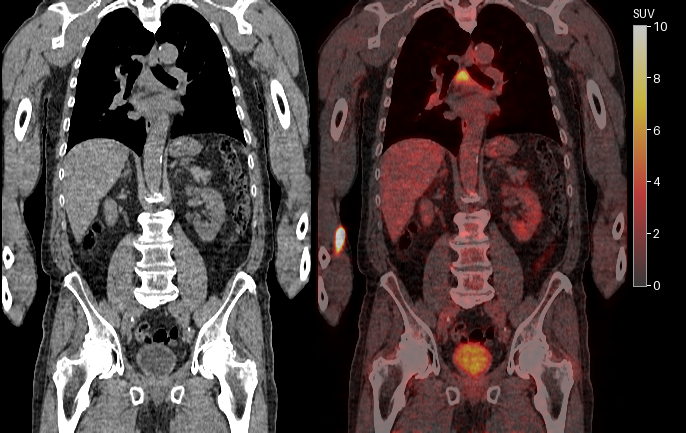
[18F]FDG PET/CT, coronal view; CT on the left, PET fused with CT on the right.
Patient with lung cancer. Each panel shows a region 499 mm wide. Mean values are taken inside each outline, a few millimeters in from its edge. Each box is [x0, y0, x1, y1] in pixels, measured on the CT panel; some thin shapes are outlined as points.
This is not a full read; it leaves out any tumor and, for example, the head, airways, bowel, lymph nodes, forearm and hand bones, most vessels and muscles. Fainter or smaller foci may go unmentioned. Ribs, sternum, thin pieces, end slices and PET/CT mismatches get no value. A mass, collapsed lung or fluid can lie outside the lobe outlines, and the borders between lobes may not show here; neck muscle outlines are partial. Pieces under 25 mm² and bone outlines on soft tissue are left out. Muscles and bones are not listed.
The plane lies in the middle of the trunk.
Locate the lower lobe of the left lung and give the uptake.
At [171, 99, 245, 143]; mean SUV 0.4.
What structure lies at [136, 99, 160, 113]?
Left atrium, mean SUV 1.7.
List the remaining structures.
Bladder: [136, 347, 175, 374]; SUV up to 6.5 here
Portal or splenic vein: [181, 161, 187, 164]
Aorta: [143, 112, 168, 190] and [158, 45, 177, 65]; mean SUV 1.7
Stomach with its contents: [169, 135, 201, 156]; mean SUV 1.7
Middle lobe of the right lung: [82, 94, 114, 104]
Left kidney: [185, 184, 225, 239]; mean SUV 2.4
Left iliac vein: [169, 300, 190, 340]; mean SUV 1.5
Upper lobe of the right lung: [76, 9, 153, 100]; mean SUV 0.4
Pulmonary artery: [171, 67, 187, 83] and [121, 86, 123, 93]; mean SUV 1.8
Right kidney: [103, 199, 117, 226]
Upper lobe of the left lung: [155, 6, 234, 110]; mean SUV 0.4
Liver: [63, 139, 128, 243]; mean SUV 2.0
Right adrenal: [121, 161, 130, 175]
Left adrenal: [174, 167, 180, 177]
Right iliac vein: [121, 300, 138, 336]; mean SUV 1.8
Lower lobe of the right lung: [66, 99, 145, 155]; mean SUV 0.4
Pancreas: [190, 165, 211, 183]; mean SUV 1.1
Focal uptake at the level of the abdomen, 21 cm right of the midline, at [19, 227, 28, 254]: peak above the display maximum of SUV 10. There is a focus of increased uptake in the chest, near the midline (SUV up to 8.1 here), at [138, 69, 159, 85].